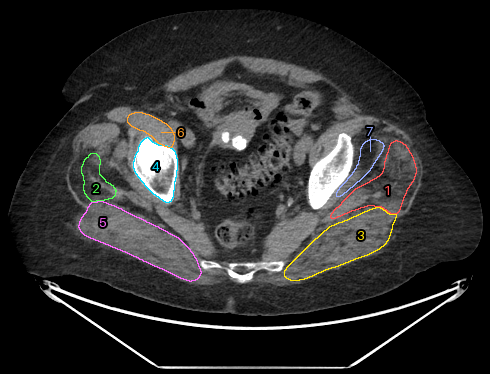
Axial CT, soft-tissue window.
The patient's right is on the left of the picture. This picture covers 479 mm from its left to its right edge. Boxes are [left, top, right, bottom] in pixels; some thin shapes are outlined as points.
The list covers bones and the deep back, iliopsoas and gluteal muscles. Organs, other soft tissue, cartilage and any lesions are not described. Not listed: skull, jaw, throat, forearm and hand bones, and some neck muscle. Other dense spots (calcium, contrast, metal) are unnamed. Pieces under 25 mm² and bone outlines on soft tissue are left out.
Pelvis.
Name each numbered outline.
1: left gluteus medius
2: right gluteus medius
3: left gluteus maximus
4: right ilium and acetabulum
5: right gluteus maximus
6: right iliopsoas
7: left gluteus minimus
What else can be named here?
Left ilium: [308, 134, 352, 208]
Sacrum: [224, 262, 283, 282] and [201, 260, 221, 268]
Right gluteus minimus: outline 115,145 120,147 125,162 147,193 130,187 112,166 110,152
Left iliopsoas: [308, 117, 360, 163]